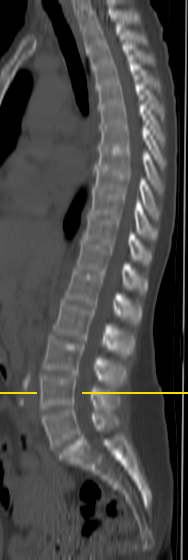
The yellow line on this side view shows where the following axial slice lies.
The slice is at L4.
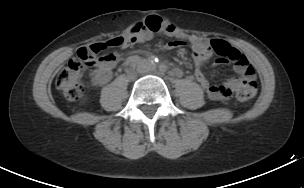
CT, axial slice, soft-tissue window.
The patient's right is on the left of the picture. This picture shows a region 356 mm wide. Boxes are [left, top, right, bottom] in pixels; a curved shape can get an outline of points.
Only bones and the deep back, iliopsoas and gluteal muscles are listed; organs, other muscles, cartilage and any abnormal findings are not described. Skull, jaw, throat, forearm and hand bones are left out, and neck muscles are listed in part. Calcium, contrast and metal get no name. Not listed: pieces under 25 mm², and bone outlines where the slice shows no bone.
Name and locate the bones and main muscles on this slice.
[{"structure": "L4 vertebra", "location": "outline 145,76 161,79 171,103 181,111 174,115 168,113 157,116 152,129 153,140 150,139 148,125 140,117 130,118 117,114 129,101 135,82"}, {"structure": "left deep back muscles", "location": "[156, 117, 205, 157]"}, {"structure": "right deep back muscles", "location": "[96, 121, 147, 157]"}, {"structure": "left psoas", "location": "[173, 79, 202, 107]"}, {"structure": "right psoas", "location": "[100, 76, 128, 109]"}]